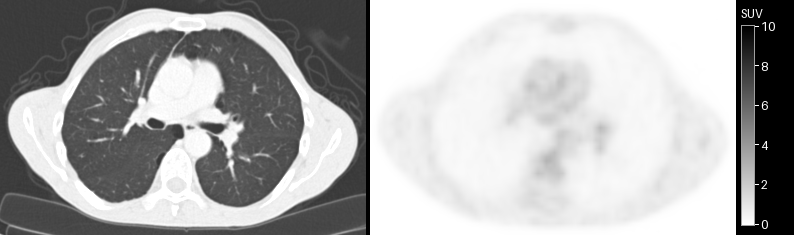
FDG PET/CT, transverse slice (lung window); left: CT; right: PET, darker meaning more uptake.
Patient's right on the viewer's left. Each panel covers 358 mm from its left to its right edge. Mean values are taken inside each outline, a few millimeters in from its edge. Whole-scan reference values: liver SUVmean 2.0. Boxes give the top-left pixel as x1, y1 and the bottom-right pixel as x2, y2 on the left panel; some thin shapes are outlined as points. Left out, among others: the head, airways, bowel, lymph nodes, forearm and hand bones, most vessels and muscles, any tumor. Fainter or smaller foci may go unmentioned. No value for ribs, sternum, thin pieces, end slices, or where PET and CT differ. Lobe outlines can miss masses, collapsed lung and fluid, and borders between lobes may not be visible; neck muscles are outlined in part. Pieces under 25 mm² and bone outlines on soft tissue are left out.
The slice passes through the chest.
Left lower lobe, x1=195 y1=135 x2=299 y2=207, SUVmean 0.4, well below the liver. Right lower lobe outline 169,125 179,125 184,134 165,152 150,187 142,196 111,202 84,185 84,181 119,171 149,131 164,131: SUVmean 0.4, well below the liver. Left upper lobe, x1=174 y1=29 x2=304 y2=137, SUVmean 0.3, well below the liver. Right upper lobe, x1=61 y1=29 x2=182 y2=182, SUVmean 0.4, well below the liver. Aorta, x1=158 y1=60 x2=191 y2=94 and x1=185 y1=131 x2=210 y2=156, SUVmean 1.5, below the liver. Pulmonary artery, x1=146 y1=63 x2=220 y2=119 and x1=226 y1=129 x2=236 y2=144, SUVmean 1.5, below the liver. The left deep back muscles are at x1=180 y1=203 x2=211 y2=221, SUVmean 0.9. The right deep back muscles are at x1=140 y1=201 x2=170 y2=219, SUVmean 0.9. Left scapula at outline 337,130 340,131 340,139 333,151 322,158 317,169 308,178 290,190 289,187 293,183 308,176 314,170 321,154. The right scapula is at outline 27,108 31,114 37,141 52,163 64,171 66,179 52,167 28,132 23,120 24,111. Sternum at x1=172 y1=18 x2=205 y2=30. Vertebrae (parts of two levels), outline 172,149 187,154 191,168 188,188 202,198 204,208 188,197 176,202 158,197 150,208 143,204 146,197 159,191 163,185 161,165 and x1=172 y1=205 x2=177 y2=214, SUVmean 2.2. Right ribs: x1=108 y1=34 x2=125 y2=48 and x1=63 y1=78 x2=79 y2=104 and x1=54 y1=114 x2=62 y2=133 and x1=57 y1=143 x2=65 y2=165 and x1=77 y1=181 x2=110 y2=208. Left ribs at x1=291 y1=77 x2=308 y2=102 and x1=305 y1=109 x2=311 y2=125 and x1=300 y1=135 x2=308 y2=154 and x1=263 y1=171 x2=293 y2=205.